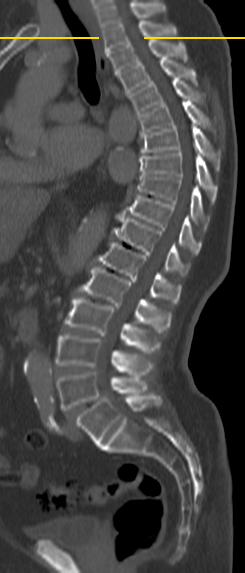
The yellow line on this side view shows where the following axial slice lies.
The line runs through the body of T2.
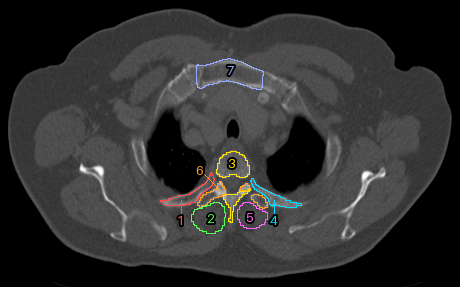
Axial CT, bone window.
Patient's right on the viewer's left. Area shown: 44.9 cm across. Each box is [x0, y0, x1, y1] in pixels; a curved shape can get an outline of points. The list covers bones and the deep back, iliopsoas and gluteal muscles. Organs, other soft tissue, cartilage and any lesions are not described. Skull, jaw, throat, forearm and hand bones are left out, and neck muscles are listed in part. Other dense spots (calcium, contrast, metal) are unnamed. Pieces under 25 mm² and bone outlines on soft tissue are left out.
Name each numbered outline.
1: right 3rd rib
2: right deep back muscles
3: T2 vertebra
4: left 3rd rib
5: left deep back muscles
6: T3 vertebra
7: sternum
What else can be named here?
Left 1st rib: outline 277,78 295,83 296,91 310,117 302,111 293,111 289,108 286,99 283,98 285,88
Left 2nd rib: [327, 137, 339, 176]
Right 1st rib: outline 182,71 184,71 181,77 175,83 179,94 178,104 165,104 156,114 157,101 163,89
Right 2nd rib: [133, 138, 147, 174]
Left clavicle: [258, 92, 268, 102]
Left scapula: outline 381,168 384,168 385,175 368,185 348,219 354,231 351,237 341,238 345,220 336,213 329,214 313,226 290,232 293,226 307,226 319,221 324,214 347,207 360,190 362,172 376,173
Right scapula: outline 81,164 102,166 107,197 127,215 136,209 151,215 158,225 164,226 165,239 160,239 146,216 144,220 135,214 127,223 126,239 113,237 111,234 121,229 122,219 104,199 99,182 80,172